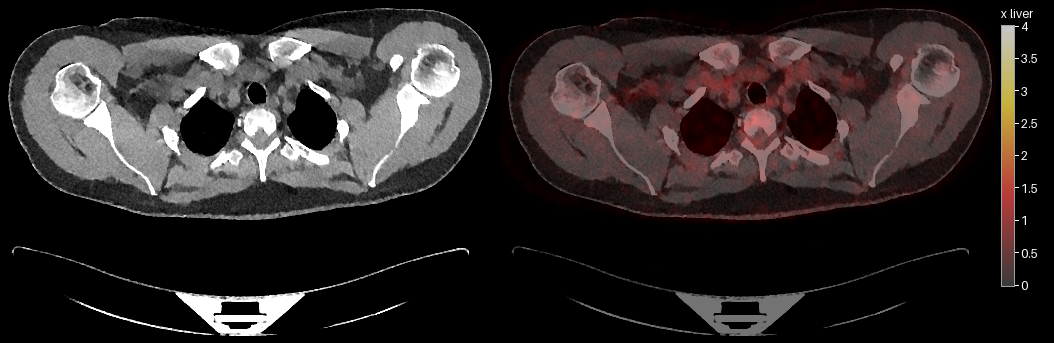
18F-FDG PET/CT, axial slice; left: CT; right: fused PET/CT.
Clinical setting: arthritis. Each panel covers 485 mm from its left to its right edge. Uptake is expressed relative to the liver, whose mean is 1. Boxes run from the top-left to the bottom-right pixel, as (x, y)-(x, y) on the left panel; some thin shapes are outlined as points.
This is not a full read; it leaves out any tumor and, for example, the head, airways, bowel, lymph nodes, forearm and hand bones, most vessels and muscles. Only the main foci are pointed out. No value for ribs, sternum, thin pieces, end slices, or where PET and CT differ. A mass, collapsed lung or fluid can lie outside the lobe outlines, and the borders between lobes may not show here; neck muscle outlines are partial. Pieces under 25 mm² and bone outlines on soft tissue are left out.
Lower neck and top of the chest.
| Structure | Location | Uptake |
|---|---|---|
| upper lobe of the left lung | (288, 87)-(338, 150) | about 0.3 x liver |
| upper lobe of the right lung | (179, 96)-(235, 156) | about 0.3 x liver |
| left paraspinal muscles | (267, 154)-(298, 179) | about 0.2 x liver |
| right paraspinal muscles | (225, 155)-(257, 180) | about 0.2 x liver |
| left clavicle | (269, 37)-(308, 59) | about 0.4 x liver |
| right clavicle | (200, 42)-(238, 67) | about 0.5 x liver |
| left humerus | (411, 44)-(459, 96) | about 0.3 x liver |
| right humerus | (51, 62)-(99, 118) | about 0.3 x liver |
| left scapula | outline (406, 83) (413, 83) (430, 102) (419, 108) (416, 122) (399, 140) (393, 154) (379, 166) (374, 185) (371, 185) (378, 163) (391, 153) (402, 132) (402, 111) (397, 94) and (392, 56)-(402, 67) | about 0.5 x liver |
| right scapula | outline (102, 100) (109, 111) (115, 149) (128, 165) (146, 177) (153, 193) (147, 183) (122, 162) (108, 139) (85, 124) (84, 117) | about 0.4 x liver |
| vertebrae (parts of two levels) | (243, 110)-(276, 135) and (272, 139)-(279, 145) and (245, 140)-(252, 145) and outline (243, 143) (252, 146) (259, 153) (264, 153) (271, 145) (276, 146) (265, 157) (264, 182) (260, 181) (259, 159) (255, 153) (246, 149) and (280, 145)-(298, 158) and (229, 150)-(244, 164) | about 0.8 x liver |
| right ribs | (184, 86)-(204, 107) and (161, 124)-(177, 151) and (206, 150)-(230, 170) | - |
| left ribs | (307, 78)-(329, 97) and (339, 120)-(348, 140) and outline (284, 137) (303, 144) (317, 154) (328, 155) (329, 162) (315, 163) (307, 159) | - |